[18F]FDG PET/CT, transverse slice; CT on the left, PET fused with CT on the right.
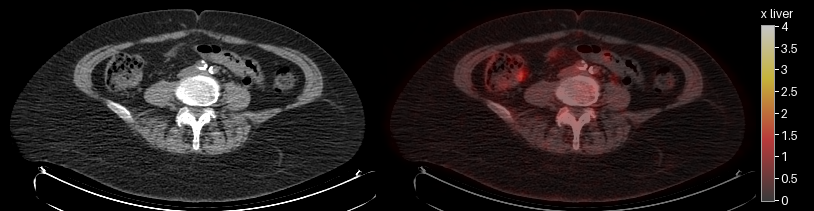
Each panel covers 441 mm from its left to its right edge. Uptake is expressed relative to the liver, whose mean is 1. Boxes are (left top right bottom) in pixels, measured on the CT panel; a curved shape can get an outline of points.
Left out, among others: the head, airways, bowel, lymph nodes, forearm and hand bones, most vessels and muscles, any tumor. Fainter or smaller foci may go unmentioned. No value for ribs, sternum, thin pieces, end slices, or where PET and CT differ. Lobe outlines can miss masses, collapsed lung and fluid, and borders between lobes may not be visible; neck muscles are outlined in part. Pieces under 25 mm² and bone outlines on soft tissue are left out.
Lower abdomen, at the iliac crests.
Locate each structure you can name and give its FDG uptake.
| Structure | Location | Uptake |
|---|---|---|
| left common iliac artery | (209 66 218 73) | - |
| right common iliac artery | (195 60 206 69) | - |
| right common iliac vein | (182 71 190 74) | - |
| left deep back muscles | (203 120 248 154) | mean uptake 0.2 times the liver's |
| right deep back muscles | (138 120 190 152) | mean uptake 0.3 times the liver's |
| left psoas | (224 83 248 109) | mean uptake 0.4 times the liver's |
| right psoas | (145 81 173 106) | mean uptake 0.4 times the liver's |
| right ilium | (108 102 130 118) | - |
| vertebrae (parts of two levels) | (177 76 218 105) and (176 108 187 124) and (206 109 215 117) and outline 206,113 209,120 199,130 198,147 195,149 193,147 193,129 189,124 184,123 182,118 188,114 197,122 | - |